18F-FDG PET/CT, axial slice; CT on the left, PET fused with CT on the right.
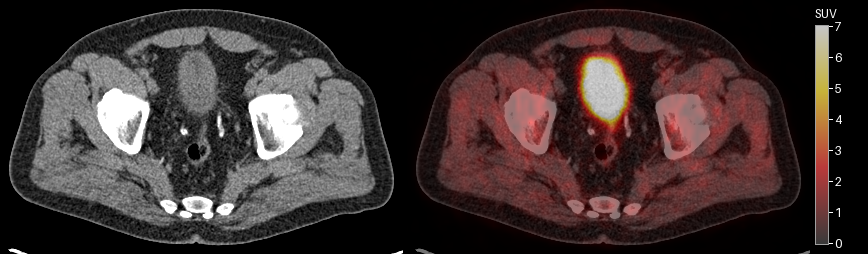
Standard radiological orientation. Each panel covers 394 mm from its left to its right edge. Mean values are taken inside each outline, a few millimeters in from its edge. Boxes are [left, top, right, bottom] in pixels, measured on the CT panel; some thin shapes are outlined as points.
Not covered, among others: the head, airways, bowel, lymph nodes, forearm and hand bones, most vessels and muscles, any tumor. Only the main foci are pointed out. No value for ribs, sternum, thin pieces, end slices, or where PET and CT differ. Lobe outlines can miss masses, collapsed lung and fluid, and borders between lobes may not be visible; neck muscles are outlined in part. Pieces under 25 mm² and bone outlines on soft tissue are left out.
The slice passes through the pelvis.
Urinary bladder, [179, 51, 216, 112], peak above SUV 7, the top of the scale. Left external iliac or femoral artery: [256, 67, 268, 78]. The right external iliac or femoral artery is at [139, 67, 148, 77]. Left external iliac or femoral vein: [244, 76, 257, 95]. The right external iliac or femoral vein is at [147, 76, 157, 94]. Left gluteus maximus, [233, 161, 369, 225], SUVmean 0.8. Right gluteus maximus, [36, 155, 158, 222], SUVmean 0.9. The left gluteus medius is at [292, 102, 357, 168], SUVmean 1.0. Right gluteus medius, [39, 87, 83, 161], SUVmean 1.1. Left gluteus minimus outline 324,93 329,93 334,99 325,131 308,151 290,157 290,152 315,123 323,106: SUVmean 1.2. Right gluteus minimus, [75, 96, 112, 148], SUVmean 1.2. Left iliopsoas, [259, 64, 322, 91], SUVmean 1.0. Right iliopsoas [90, 58, 143, 95]: SUVmean 1.1. The left ilium and acetabulum are at [249, 93, 302, 158], SUVmean 1.3. Right ilium and acetabulum, [98, 89, 148, 152], SUVmean 1.3. Sacrum, [181, 196, 212, 218] and [161, 199, 175, 212] and [216, 204, 232, 214], SUVmean 1.1.